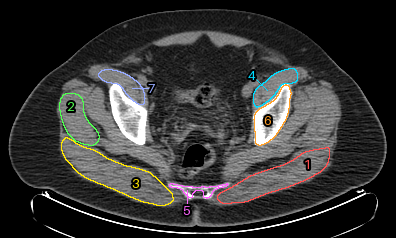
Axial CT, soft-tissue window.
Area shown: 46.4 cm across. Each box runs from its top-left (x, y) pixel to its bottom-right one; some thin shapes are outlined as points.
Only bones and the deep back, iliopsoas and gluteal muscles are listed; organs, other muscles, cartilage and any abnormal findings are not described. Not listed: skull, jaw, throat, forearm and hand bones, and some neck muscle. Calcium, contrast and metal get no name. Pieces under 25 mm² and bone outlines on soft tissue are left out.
Pelvic level.
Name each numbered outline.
1: left gluteus maximus
2: right gluteus medius
3: right gluteus maximus
4: left iliopsoas muscle
5: sacrum
6: left iliac bone
7: right iliopsoas muscle
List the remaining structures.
Right iliac bone: (109, 83) to (146, 144)
Left gluteus medius: (275, 89) to (337, 156)
Left gluteus minimus: outline (304, 89) (314, 92) (307, 114) (288, 137) (279, 140) (279, 135) (294, 110) (296, 97)
Right gluteus minimus: (87, 89) to (123, 139)